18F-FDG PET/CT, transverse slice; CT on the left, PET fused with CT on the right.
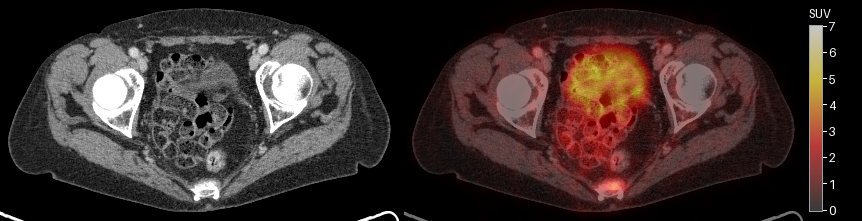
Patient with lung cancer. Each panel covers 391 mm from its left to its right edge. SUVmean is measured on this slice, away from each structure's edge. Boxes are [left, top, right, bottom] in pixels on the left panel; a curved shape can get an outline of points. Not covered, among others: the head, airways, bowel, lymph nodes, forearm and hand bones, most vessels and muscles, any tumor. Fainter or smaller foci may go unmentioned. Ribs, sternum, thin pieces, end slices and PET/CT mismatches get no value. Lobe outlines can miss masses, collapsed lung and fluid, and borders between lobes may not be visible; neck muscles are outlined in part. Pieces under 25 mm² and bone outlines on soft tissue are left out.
The slice passes through the pelvis.
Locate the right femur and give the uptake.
At [92, 72, 126, 108]; mean SUV 0.4.
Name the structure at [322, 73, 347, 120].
Left gluteus medius, mean SUV 0.5.
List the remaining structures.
Right pelvic bone around the acetabulum: [95, 68, 144, 137]; mean SUV 0.8
Coccyx or lowest sacrum: [191, 182, 217, 200]
Right gluteus medius: [46, 62, 74, 121]; mean SUV 0.7
Left femur: [271, 63, 312, 104]; mean SUV 0.3
Bladder: [174, 64, 237, 96]; SUV up to 4.9 here
Left gluteus maximus: outline 340,116 347,119 347,129 336,141 253,183 235,186 243,170 269,148; mean SUV 0.6
Left iliopsoas muscle: [271, 39, 305, 61]; mean SUV 0.8
Right external iliac or femoral vein: [137, 56, 147, 70]
Left external iliac or femoral vein: [249, 53, 260, 69]
Right iliopsoas muscle: [97, 42, 128, 67]; mean SUV 0.8
Right gluteus minimus: outline 78,75 80,76 80,90 90,102 96,118 89,117 72,97 72,82
Left pelvic bone around the acetabulum: [255, 61, 305, 132]; mean SUV 0.9
Right external iliac or femoral artery: [129, 47, 139, 57]
Right gluteus maximus: outline 54,121 93,131 130,151 168,176 180,194 177,197 166,194 64,146 52,132; mean SUV 0.6
Left external iliac or femoral artery: [258, 44, 268, 54]
Left gluteus minimus: [311, 64, 330, 109]
On PET there is increased uptake at [168, 72, 193, 100], [181, 60, 213, 84] and [229, 86, 237, 95], in or next to the bladder (highest among them: SUV up to 5.2 here).